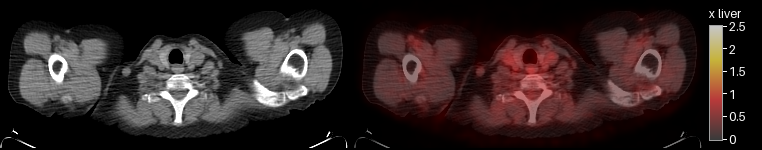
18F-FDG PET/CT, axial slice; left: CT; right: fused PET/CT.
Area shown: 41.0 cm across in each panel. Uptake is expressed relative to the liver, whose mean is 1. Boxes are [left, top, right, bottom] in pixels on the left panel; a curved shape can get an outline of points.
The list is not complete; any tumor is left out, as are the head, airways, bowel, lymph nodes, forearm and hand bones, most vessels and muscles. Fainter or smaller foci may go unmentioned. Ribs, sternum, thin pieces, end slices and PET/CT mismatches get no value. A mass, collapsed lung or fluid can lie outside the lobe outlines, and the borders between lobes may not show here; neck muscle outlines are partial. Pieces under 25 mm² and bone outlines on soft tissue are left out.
The slice passes through the thoracic inlet.
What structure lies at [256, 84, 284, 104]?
Left clavicle.
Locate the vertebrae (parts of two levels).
Outline 176,74 186,76 191,81 191,89 197,91 183,105 180,121 176,123 176,110 171,101 162,95 169,95 180,101 191,90 186,87 167,86 167,80 and [148, 91, 168, 102].
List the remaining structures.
Left thyroid lobe: [184, 52, 190, 62]
Left deep back muscles: [184, 100, 201, 118]
Left humerus: [282, 48, 306, 78]
Right humerus: [49, 54, 66, 81]
Right thyroid lobe: [159, 49, 168, 67]
Right deep back muscles: [153, 101, 170, 118]
Left scapula: [286, 84, 305, 98]